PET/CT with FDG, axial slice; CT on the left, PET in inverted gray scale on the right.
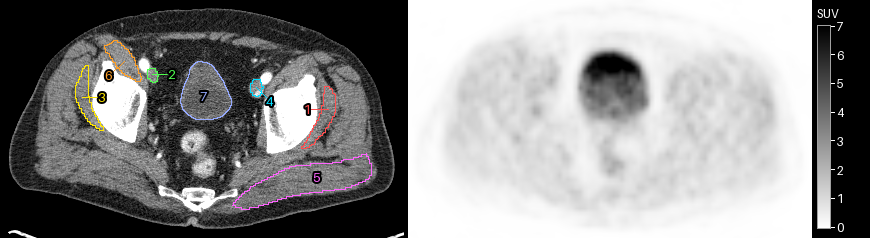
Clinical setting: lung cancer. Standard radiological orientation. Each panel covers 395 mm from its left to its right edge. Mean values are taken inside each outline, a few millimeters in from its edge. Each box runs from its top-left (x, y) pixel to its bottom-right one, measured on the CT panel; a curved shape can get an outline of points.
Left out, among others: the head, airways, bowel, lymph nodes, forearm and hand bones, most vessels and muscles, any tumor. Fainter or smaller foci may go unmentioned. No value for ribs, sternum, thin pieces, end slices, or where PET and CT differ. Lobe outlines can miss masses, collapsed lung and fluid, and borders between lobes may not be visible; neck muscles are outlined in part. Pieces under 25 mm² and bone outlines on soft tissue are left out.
Pelvic level.
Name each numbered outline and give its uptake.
1: left gluteus minimus, SUVmean about 1.1
2: right external iliac or femoral vein
3: right gluteus minimus, SUVmean about 1.3
4: left external iliac or femoral vein
5: left gluteus maximus, SUVmean about 0.8
6: right iliopsoas, SUVmean about 1.1
7: urinary bladder, peak over SUV 7, where the scale ends
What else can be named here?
Left external iliac or femoral artery: (261, 71) to (271, 82)
Right external iliac or femoral artery: (139, 59) to (148, 70)
Right gluteus maximus: (38, 125) to (158, 204); SUVmean about 0.8
Left gluteus medius: (313, 83) to (365, 158); SUVmean about 1.3
Right gluteus medius: (44, 62) to (81, 138); SUVmean about 1.2
Left iliopsoas: (270, 56) to (318, 88); SUVmean about 1.1
Left ilium and acetabulum: (264, 74) to (317, 153); SUVmean about 1.1
Right ilium and acetabulum: (93, 62) to (146, 142); SUVmean about 1.2
Sacrum: (159, 186) to (237, 210); SUVmean about 1.1
On PET there is increased uptake at (176, 52) to (234, 106), in or next to the urinary bladder (peak over SUV 7, where the scale ends).